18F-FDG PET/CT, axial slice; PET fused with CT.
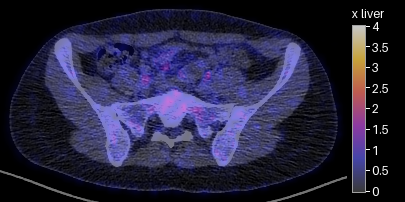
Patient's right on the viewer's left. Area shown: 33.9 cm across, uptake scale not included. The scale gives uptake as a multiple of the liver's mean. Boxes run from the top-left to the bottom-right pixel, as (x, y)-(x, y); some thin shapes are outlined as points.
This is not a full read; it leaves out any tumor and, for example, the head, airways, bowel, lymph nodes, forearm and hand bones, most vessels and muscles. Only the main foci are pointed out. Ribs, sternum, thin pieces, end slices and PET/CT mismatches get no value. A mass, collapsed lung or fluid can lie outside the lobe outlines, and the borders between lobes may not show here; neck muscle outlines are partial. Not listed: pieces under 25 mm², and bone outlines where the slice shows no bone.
Pelvic level.
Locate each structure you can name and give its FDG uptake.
Anatomy and uptake:
Left iliac artery: (207, 71)-(213, 77)
Right iliac artery: (141, 66)-(149, 74)
Left iliac vein: (197, 80)-(211, 94)
Right iliac vein: (140, 75)-(151, 88)
Left deep back muscles: (175, 140)-(208, 167); mean uptake 0.3 times the liver's
Right deep back muscles: (130, 141)-(166, 165); mean uptake 0.2 times the liver's
Left gluteus maximus: (238, 132)-(277, 160); mean uptake 0.3 times the liver's
Right gluteus maximus: (70, 131)-(103, 159); mean uptake 0.3 times the liver's
Left gluteus medius: outline (301, 64) (305, 67) (308, 82) (302, 99) (290, 116) (262, 136) (244, 139) (247, 124) (267, 101) (283, 90); mean uptake 0.4 times the liver's
Right gluteus medius: outline (50, 63) (59, 69) (96, 115) (103, 129) (100, 139) (84, 133) (61, 110) (46, 83) (46, 67); mean uptake 0.3 times the liver's
Left iliopsoas: (210, 60)-(282, 102); mean uptake 0.5 times the liver's
Right iliopsoas: (75, 63)-(139, 103); mean uptake 0.4 times the liver's
Left ilium: outline (289, 43) (297, 44) (300, 49) (293, 74) (246, 120) (233, 156) (225, 165) (220, 165) (212, 153) (215, 135) (223, 130) (235, 106) (256, 103) (277, 83); mean uptake 0.8 times the liver's
Right ilium: outline (61, 38) (69, 41) (72, 68) (80, 85) (101, 106) (113, 104) (114, 114) (128, 135) (128, 151) (117, 167) (107, 156) (106, 132) (97, 112) (73, 85) (53, 53); mean uptake 0.8 times the liver's
Sacrum: (114, 89)-(231, 137) and (152, 131)-(191, 146); mean uptake 0.9 times the liver's